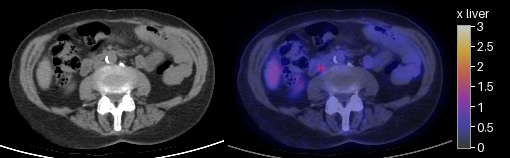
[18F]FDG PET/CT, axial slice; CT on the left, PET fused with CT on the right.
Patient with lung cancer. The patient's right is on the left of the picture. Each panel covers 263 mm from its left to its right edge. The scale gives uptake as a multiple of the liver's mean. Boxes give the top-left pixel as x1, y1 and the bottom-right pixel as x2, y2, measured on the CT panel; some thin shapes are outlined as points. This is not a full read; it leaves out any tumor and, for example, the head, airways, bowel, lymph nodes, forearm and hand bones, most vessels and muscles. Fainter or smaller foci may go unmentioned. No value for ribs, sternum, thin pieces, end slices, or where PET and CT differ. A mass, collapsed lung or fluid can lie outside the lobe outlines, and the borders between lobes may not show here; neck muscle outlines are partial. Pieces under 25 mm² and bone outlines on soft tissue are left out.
Abdomen.
[{"structure": "right kidney", "location": "x1=66 y1=83 x2=74 y2=93"}, {"structure": "liver", "location": "x1=36 y1=56 x2=51 y2=89", "uptake": "here 1.0 times the whole liver's mean"}, {"structure": "aorta", "location": "x1=105 y1=53 x2=115 y2=63"}, {"structure": "inferior vena cava", "location": "x1=93 y1=59 x2=104 y2=68"}, {"structure": "left deep back muscles", "location": "x1=123 y1=107 x2=160 y2=131", "uptake": "mean uptake 0.3 times the liver's"}, {"structure": "right deep back muscles", "location": "x1=73 y1=112 x2=111 y2=133", "uptake": "mean uptake 0.3 times the liver's"}, {"structure": "left psoas", "location": "x1=136 y1=72 x2=149 y2=95"}, {"structure": "right psoas", "location": "x1=79 y1=77 x2=93 y2=100", "uptake": "mean uptake 0.3 times the liver's"}, {"structure": "vertebrae (parts of two levels)", "location": "x1=114 y1=88 x2=124 y2=91 and x1=123 y1=91 x2=134 y2=109 and x1=97 y1=96 x2=108 y2=113 and x1=104 y1=101 x2=128 y2=129"}]